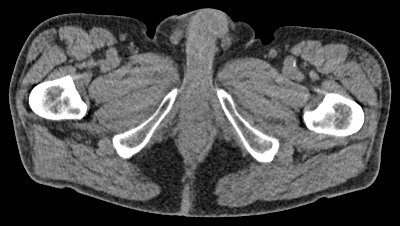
Transverse CT slice, soft-tissue window.
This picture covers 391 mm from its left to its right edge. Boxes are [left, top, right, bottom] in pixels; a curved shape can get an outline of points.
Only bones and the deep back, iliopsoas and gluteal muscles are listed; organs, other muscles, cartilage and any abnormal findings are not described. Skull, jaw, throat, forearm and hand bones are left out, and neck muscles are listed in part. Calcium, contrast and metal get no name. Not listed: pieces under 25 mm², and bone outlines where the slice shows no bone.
Pelvis.
[{"structure": "left inferior pubic (ischiopubic) ramus and ischium", "location": "outline 218,90 231,97 238,115 252,128 277,140 277,152 271,161 259,161 247,150 219,102"}, {"structure": "right inferior pubic (ischiopubic) ramus and ischium", "location": "outline 173,90 175,96 171,107 145,144 136,153 126,158 121,156 113,145 113,137 149,119"}, {"structure": "left femur", "location": "[304, 93, 363, 136]"}, {"structure": "right femur", "location": "[29, 76, 85, 119]"}, {"structure": "left gluteus maximus", "location": "[218, 146, 364, 205]"}, {"structure": "right gluteus maximus", "location": "[26, 126, 156, 197]"}]